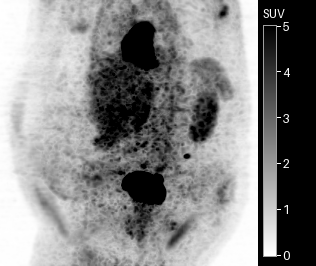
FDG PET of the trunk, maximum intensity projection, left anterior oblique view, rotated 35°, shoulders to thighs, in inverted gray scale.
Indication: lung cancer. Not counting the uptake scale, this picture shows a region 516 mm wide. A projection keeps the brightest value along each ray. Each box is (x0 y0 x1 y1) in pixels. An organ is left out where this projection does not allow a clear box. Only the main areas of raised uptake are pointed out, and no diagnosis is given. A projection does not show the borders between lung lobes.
[{"structure": "liver", "location": "(87 58 172 150)", "uptake": "projected value about SUV 4.3"}, {"structure": "spleen", "location": "(186 58 237 101)", "uptake": "projected value about SUV 2.5"}, {"structure": "right kidney", "location": "(126 74 158 135)", "uptake": "peak above SUV 5, the top of the scale"}, {"structure": "left kidney", "location": "(186 88 223 144)", "uptake": "peak above SUV 5, the top of the scale"}, {"structure": "urinary bladder", "location": "(120 169 167 206)", "uptake": "peak above SUV 5, the top of the scale"}]
An area of increased uptake lies in the chest, right of the midline, covering (119 20 159 71); peak above SUV 5, the top of the scale. There is a focus of increased uptake over the liver (peak above SUV 5, the top of the scale), at (114 105 131 119). A focus of increased uptake lies over the liver, at (100 135 109 139); peak above SUV 5, the top of the scale. A focus of increased uptake lies in the chest, left of the midline, at (218 10 226 17); peak above SUV 5, the top of the scale.
Further increased uptake at (155 167 163 171) (peak above SUV 5, the top of the scale) lies outside the named organs, though on this projection it may overlap them.